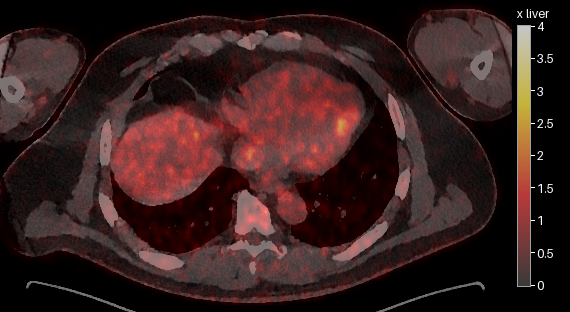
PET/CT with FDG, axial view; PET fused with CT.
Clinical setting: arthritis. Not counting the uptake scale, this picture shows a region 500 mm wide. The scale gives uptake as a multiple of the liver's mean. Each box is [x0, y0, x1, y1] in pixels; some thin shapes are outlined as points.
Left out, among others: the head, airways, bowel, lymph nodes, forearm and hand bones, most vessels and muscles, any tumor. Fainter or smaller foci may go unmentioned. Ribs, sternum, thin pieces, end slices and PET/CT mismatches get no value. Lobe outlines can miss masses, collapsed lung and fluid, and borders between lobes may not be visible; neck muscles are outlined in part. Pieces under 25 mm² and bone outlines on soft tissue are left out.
Level of the lung bases and upper abdomen.
[{"structure": "liver", "location": "[110, 107, 221, 206]", "uptake": "here 1.0 times the whole liver's mean"}, {"structure": "left lower lobe", "location": "[292, 147, 398, 246]", "uptake": "mean uptake 0.3 times the liver's"}, {"structure": "right lower lobe", "location": "[112, 168, 248, 253]", "uptake": "mean uptake 0.3 times the liver's"}, {"structure": "right middle lobe", "location": "[136, 84, 145, 94]"}, {"structure": "left upper lobe", "location": "[348, 102, 397, 153]", "uptake": "mean uptake 0.2 times the liver's"}, {"structure": "myocardium", "location": "outline 337,83 359,92 364,103 362,119 345,150 328,167 313,173 298,170 295,165 316,159 337,138 354,113 354,97 350,93 337,93 315,102 299,121 280,128 273,141 268,136 269,128 306,92", "uptake": "mean uptake 0.9 times the liver's"}, {"structure": "left atrium", "location": "[258, 146, 291, 175]", "uptake": "mean uptake 0.4 times the liver's"}, {"structure": "right atrium", "location": "[220, 102, 265, 164]", "uptake": "mean uptake 1.0 times the liver's"}, {"structure": "left ventricle", "location": "[274, 94, 354, 164]", "uptake": "mean uptake 0.8 times the liver's"}, {"structure": "right ventricle", "location": "[244, 63, 337, 133]", "uptake": "mean uptake 0.8 times the liver's"}, {"structure": "aorta", "location": "[278, 193, 306, 223]", "uptake": "mean uptake 0.8 times the liver's"}, {"structure": "inferior vena cava", "location": "[232, 145, 258, 169]"}, {"structure": "left deep back muscles", "location": "[260, 253, 316, 279]", "uptake": "mean uptake 0.3 times the liver's"}, {"structure": "right deep back muscles", "location": "[194, 253, 248, 282]", "uptake": "mean uptake 0.2 times the liver's"}, {"structure": "left humerus", "location": "[471, 48, 493, 78]", "uptake": "mean uptake 0.1 times the liver's"}, {"structure": "right humerus", "location": "[0, 76, 23, 101]", "uptake": "mean uptake 0.1 times the liver's"}, {"structure": "sternum", "location": "[238, 36, 254, 49]"}, {"structure": "vertebrae (parts of two levels)", "location": "[235, 194, 274, 235] and [232, 242, 275, 256] and [250, 264, 254, 272]", "uptake": "mean uptake 0.8 times the liver's"}, {"structure": "right ribs", "location": "[100, 123, 110, 165] and [100, 196, 117, 227] and [143, 253, 187, 268]"}, {"structure": "left ribs", "location": "[389, 97, 404, 141] and [395, 171, 408, 201] and outline 380,225 385,225 382,235 356,255 348,259 332,259 332,256 342,253"}]